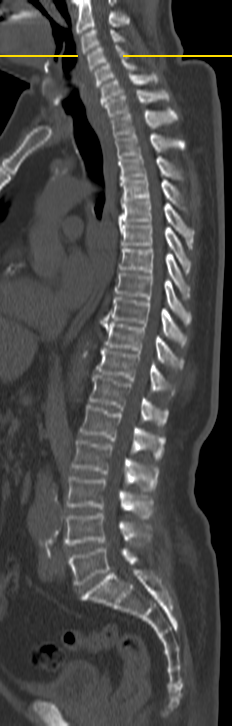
The yellow line on this side view shows where the following axial slice lies.
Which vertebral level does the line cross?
Level: C4.
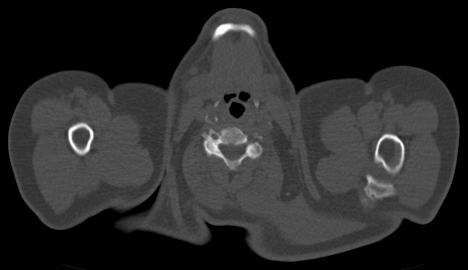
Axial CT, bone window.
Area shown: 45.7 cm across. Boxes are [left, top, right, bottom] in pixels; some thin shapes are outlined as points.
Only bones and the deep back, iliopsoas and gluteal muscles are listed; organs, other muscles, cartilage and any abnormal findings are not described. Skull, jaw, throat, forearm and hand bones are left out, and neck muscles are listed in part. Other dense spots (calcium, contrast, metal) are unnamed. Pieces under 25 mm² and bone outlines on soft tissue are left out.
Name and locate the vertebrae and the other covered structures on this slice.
| Structure | Location |
|---|---|
| C4 vertebra | [203, 127, 255, 170] |
| part of C5 | [247, 143, 262, 156] |
| left humerus | [374, 133, 404, 175] |
| right humerus | [68, 122, 93, 155] |
| left scapula | [365, 175, 395, 199] |